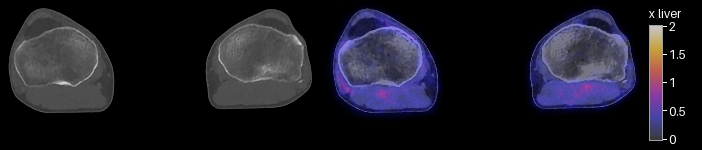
[18F]FDG PET/CT, axial slice (bone window); left: CT; right: fused PET/CT.
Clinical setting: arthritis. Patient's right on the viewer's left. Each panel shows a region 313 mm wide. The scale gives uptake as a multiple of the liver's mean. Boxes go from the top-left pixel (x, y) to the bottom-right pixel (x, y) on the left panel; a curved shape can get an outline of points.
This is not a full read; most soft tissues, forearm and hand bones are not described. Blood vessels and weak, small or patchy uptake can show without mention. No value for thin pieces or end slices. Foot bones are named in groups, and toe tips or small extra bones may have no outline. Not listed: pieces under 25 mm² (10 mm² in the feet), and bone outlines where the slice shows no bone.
At or near the knees.
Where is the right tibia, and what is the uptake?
At (14, 26) to (99, 86); mean uptake 0.1 times the liver's.
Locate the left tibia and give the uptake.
At (218, 23) to (303, 82); mean uptake 0.1 times the liver's.
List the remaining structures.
Left fibula: (293, 75) to (304, 83)